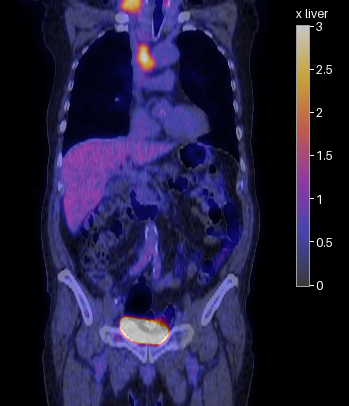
FDG PET/CT, coronal view; PET fused with CT.
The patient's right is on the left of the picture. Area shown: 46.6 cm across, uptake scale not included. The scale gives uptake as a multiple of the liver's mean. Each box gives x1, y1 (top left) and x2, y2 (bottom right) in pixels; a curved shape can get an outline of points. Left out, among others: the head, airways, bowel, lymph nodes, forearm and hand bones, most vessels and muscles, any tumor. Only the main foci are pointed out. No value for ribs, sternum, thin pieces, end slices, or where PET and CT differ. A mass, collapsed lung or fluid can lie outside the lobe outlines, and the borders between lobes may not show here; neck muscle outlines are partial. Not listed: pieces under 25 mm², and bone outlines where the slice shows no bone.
The plane lies in the middle of the trunk.
Urinary bladder x1=122 y1=322 x2=164 y2=343: peak above 3 times the liver's mean, the top of the scale. Gallbladder at x1=103 y1=187 x2=113 y2=196. Liver x1=62 y1=137 x2=175 y2=233: mean uptake on this slice 1.0 times the whole liver's mean. Left lower lobe: x1=200 y1=137 x2=238 y2=158. Right lower lobe outline 78,122 93,122 94,125 102,125 103,128 127,128 127,130 126,133 119,133 118,136 86,136 85,140 78,140 77,143 69,146 63,155 63,144 67,128 70,125 77,125: mean uptake 0.2 times the liver's. The right middle lobe is at x1=67 y1=84 x2=131 y2=127, mean uptake 0.2 times the liver's. Left upper lobe, x1=177 y1=31 x2=235 y2=140, mean uptake 0.1 times the liver's. Right upper lobe, x1=73 y1=31 x2=132 y2=90, mean uptake 0.2 times the liver's. The pancreas is at x1=136 y1=181 x2=154 y2=202 and x1=161 y1=162 x2=176 y2=174, mean uptake 0.6 times the liver's. The stomach is at x1=177 y1=144 x2=212 y2=171, mean uptake 0.4 times the liver's. Left thyroid lobe at x1=162 y1=9 x2=173 y2=30. Right thyroid lobe x1=139 y1=6 x2=151 y2=30: mean uptake 0.6 times the liver's. Myocardium: outline 180,103 191,103 192,106 199,106 200,109 204,109 209,122 209,130 204,136 198,136 197,140 175,140 174,136 168,136 165,133 163,125 169,131 173,131 174,134 182,134 183,137 190,137 191,134 197,134 198,131 202,130 203,122 196,111 193,111 192,108 174,108 174,106 179,106. Right atrium x1=130 y1=106 x2=158 y2=136: mean uptake 0.7 times the liver's. The left ventricle is at x1=163 y1=109 x2=202 y2=136, mean uptake 0.6 times the liver's. The aorta is at x1=151 y1=44 x2=179 y2=68 and x1=144 y1=219 x2=157 y2=249 and x1=152 y1=103 x2=161 y2=115, mean uptake 0.7 times the liver's. Left iliac artery: x1=153 y1=250 x2=160 y2=277. Left external iliac artery: x1=177 y1=312 x2=181 y2=314. Right iliac artery, x1=130 y1=250 x2=151 y2=277 and x1=112 y1=300 x2=117 y2=305, mean uptake 0.8 times the liver's. Left external iliac vein: x1=176 y1=315 x2=180 y2=324. Right external iliac vein at x1=112 y1=306 x2=117 y2=318. Inferior vena cava at x1=129 y1=128 x2=143 y2=140. Portal and splenic vein: outline 122,159 125,159 126,168 130,172 146,172 149,175 149,180 132,180 131,177 126,177 125,174 119,174 117,169 120,172 122,171 and x1=156 y1=175 x2=162 y2=180. Pulmonary artery x1=144 y1=72 x2=173 y2=90: mean uptake 0.7 times the liver's. The left gluteus medius is at x1=229 y1=303 x2=237 y2=324. Right gluteus medius at x1=55 y1=297 x2=66 y2=327. Left gluteus minimus x1=217 y1=294 x2=231 y2=333: mean uptake 0.3 times the liver's. Right gluteus minimus x1=65 y1=287 x2=77 y2=324: mean uptake 0.3 times the liver's. Left iliopsoas outline 218,284 216,293 204,306 199,319 202,336 205,340 214,340 215,344 215,352 212,358 209,361 202,361 199,352 201,340 192,325 183,321 185,297 188,297 191,303 195,303 196,300 206,297 210,290 213,287 217,287: mean uptake 0.3 times the liver's. Right iliopsoas, x1=83 y1=287 x2=111 y2=327 and x1=77 y1=344 x2=93 y2=358, mean uptake 0.4 times the liver's. Left acetabulum and pubic bone, x1=149 y1=325 x2=193 y2=361, mean uptake 0.5 times the liver's. Left ilium, outline 228,275 234,275 236,283 225,290 209,321 206,324 202,324 202,315 207,303 218,293 219,287 224,283, mean uptake 0.5 times the liver's. Right acetabulum and pubic bone, outline 105,325 108,328 120,328 122,333 129,340 132,340 133,344 137,344 138,347 146,347 145,361 141,361 139,356 127,349 126,346 110,346 109,343 103,343 100,331, mean uptake 0.7 times the liver's. Right ilium, outline 65,269 72,275 88,303 88,308 91,312 91,324 86,324 84,321 72,287 68,283 64,283 63,280 59,280 58,275 60,272 64,272, mean uptake 0.6 times the liver's. Left clavicle at x1=179 y1=12 x2=189 y2=21. Right clavicle at x1=116 y1=12 x2=127 y2=24. Right ribs at x1=116 y1=22 x2=127 y2=30 and x1=99 y1=31 x2=103 y2=36 and x1=83 y1=47 x2=87 y2=52 and x1=73 y1=62 x2=77 y2=68 and x1=69 y1=81 x2=72 y2=90 and x1=65 y1=103 x2=69 y2=111 and x1=60 y1=122 x2=65 y2=133 and x1=58 y1=153 x2=61 y2=168. Left ribs: x1=183 y1=22 x2=195 y2=30 and x1=205 y1=31 x2=211 y2=36 and x1=218 y1=47 x2=223 y2=52 and x1=228 y1=62 x2=232 y2=68 and x1=231 y1=81 x2=234 y2=90 and x1=233 y1=103 x2=236 y2=111 and x1=236 y1=128 x2=241 y2=140 and x1=240 y1=159 x2=244 y2=171.
A focus of increased uptake lies in the chest, right of the midline, next to the aorta, at x1=137 y1=44 x2=152 y2=71; peak above 3 times the liver's mean, the top of the scale. A focus of increased uptake lies in the lower neck, right of the midline, next to the right thyroid lobe, at x1=120 y1=0 x2=140 y2=11; peak uptake 2.7 times the liver's mean.